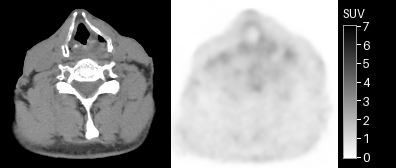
[18F]FDG PET/CT, transverse slice; CT on the left, PET in inverted gray scale on the right.
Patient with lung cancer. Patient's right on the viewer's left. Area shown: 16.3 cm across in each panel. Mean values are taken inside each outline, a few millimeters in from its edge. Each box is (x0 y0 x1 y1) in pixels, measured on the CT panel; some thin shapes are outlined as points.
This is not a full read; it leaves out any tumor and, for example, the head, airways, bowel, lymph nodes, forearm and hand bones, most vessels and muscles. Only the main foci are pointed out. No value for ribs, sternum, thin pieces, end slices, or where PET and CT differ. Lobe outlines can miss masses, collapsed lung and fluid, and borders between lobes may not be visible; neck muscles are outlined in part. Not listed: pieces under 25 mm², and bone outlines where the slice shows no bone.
Lower neck.
The left paraspinal muscles (part) are at (96 107 115 131), mean SUV 0.9. Right paraspinal muscles (part), (55 106 78 132), mean SUV 0.8. Cervical vertebrae (parts of two levels) (59 60 116 81) and (57 75 64 79) and (103 81 118 88) and (57 82 68 87) and (58 85 94 109) and (97 86 117 93) and (86 121 97 137): mean SUV 1.8.